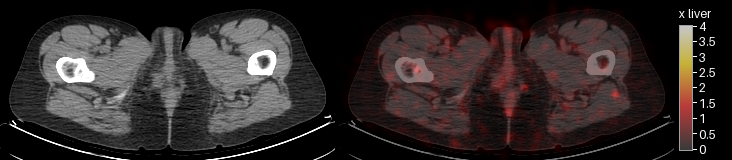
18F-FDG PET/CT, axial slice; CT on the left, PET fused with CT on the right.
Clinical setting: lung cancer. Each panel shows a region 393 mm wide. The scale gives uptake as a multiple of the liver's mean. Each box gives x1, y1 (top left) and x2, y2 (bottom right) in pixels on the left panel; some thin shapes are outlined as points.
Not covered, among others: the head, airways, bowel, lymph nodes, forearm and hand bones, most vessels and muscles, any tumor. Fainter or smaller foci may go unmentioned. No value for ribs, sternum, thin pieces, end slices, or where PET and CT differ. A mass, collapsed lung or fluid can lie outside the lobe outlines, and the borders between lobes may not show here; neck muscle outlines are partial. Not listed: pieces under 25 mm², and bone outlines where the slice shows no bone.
Upper thighs.
[{"structure": "left gluteus maximus", "location": "x1=210 y1=84 x2=287 y2=132", "uptake": "mean uptake 0.2 times the liver's"}, {"structure": "right gluteus maximus", "location": "x1=49 y1=90 x2=128 y2=133", "uptake": "mean uptake 0.2 times the liver's"}, {"structure": "right ischium", "location": "x1=117 y1=93 x2=124 y2=98"}, {"structure": "left femur", "location": "x1=247 y1=50 x2=276 y2=74", "uptake": "mean uptake 0.3 times the liver's"}, {"structure": "right femur", "location": "x1=56 y1=57 x2=94 y2=82", "uptake": "mean uptake 0.4 times the liver's"}]